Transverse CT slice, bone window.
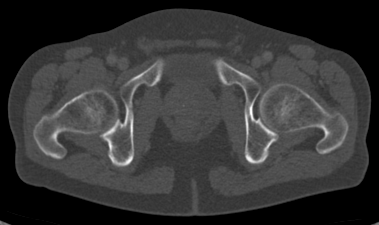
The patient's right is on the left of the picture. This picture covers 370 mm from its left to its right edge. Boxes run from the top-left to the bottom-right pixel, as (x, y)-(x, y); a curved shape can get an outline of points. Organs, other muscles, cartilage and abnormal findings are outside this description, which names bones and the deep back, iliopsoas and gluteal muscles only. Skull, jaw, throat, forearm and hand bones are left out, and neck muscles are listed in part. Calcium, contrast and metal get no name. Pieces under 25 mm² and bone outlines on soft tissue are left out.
The slice passes through the pelvis.
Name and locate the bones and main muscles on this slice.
Left acetabulum, superior pubic ramus and ischium: outline (219, 57) (258, 83) (253, 116) (263, 119) (278, 131) (278, 138) (269, 146) (266, 159) (259, 164) (251, 164) (245, 158) (244, 91) (239, 85) (225, 85) (219, 81) (210, 62). Right acetabulum, superior pubic ramus and ischium at outline (157, 59) (166, 60) (161, 79) (153, 85) (142, 85) (132, 96) (132, 161) (117, 167) (108, 156) (107, 142) (100, 136) (117, 120) (123, 122) (125, 119) (127, 109) (120, 88). Left femur at (259, 83)-(348, 153). The right femur is at (33, 88)-(117, 158). Left gluteus maximus at (213, 154)-(338, 195). The right gluteus maximus is at (48, 156)-(172, 192). Left iliopsoas muscle: (271, 57)-(307, 84). The right iliopsoas muscle is at (77, 59)-(107, 81).